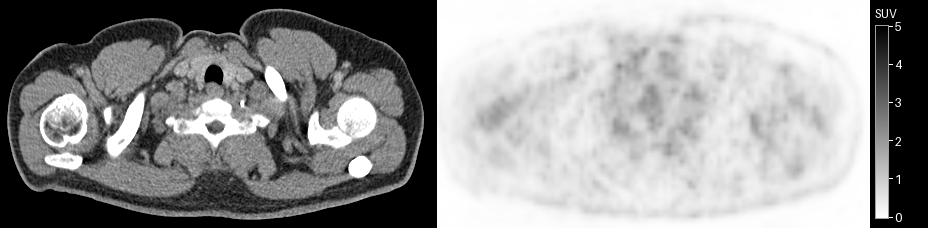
[18F]FDG PET/CT, axial view; left: CT; right: PET, darker meaning more uptake.
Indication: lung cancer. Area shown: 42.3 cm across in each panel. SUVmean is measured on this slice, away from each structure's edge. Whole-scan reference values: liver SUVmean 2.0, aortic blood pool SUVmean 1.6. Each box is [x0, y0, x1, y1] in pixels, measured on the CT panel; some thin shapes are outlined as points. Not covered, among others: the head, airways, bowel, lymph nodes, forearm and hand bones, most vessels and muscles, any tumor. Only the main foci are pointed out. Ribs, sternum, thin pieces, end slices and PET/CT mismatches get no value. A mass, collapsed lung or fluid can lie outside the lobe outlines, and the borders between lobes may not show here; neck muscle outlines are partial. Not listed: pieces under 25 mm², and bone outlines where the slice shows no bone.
Level of the thoracic inlet.
Anatomy and uptake:
- Left lobe of the thyroid: [213, 55, 236, 85]; mean SUV 1.5, below the liver
- Right lobe of the thyroid: [191, 55, 212, 83]; mean SUV 1.6, below the liver
- Left paraspinal muscles: [223, 136, 252, 171]; mean SUV 1.2
- Right paraspinal muscles: [178, 136, 208, 169]; mean SUV 0.9
- Left clavicle: [265, 66, 286, 103]; mean SUV 0.7
- Right clavicle: [105, 94, 143, 155]; mean SUV 0.5
- Left humerus: [336, 97, 376, 140]; mean SUV 0.9
- Right humerus: [40, 94, 86, 147]; mean SUV 1.3
- Left scapula: [308, 112, 355, 147] and [349, 156, 371, 176]; mean SUV 1.2
- Right scapula: [46, 151, 81, 168] and [104, 109, 112, 124]; mean SUV 0.9
- Vertebrae (parts of two levels): [203, 99, 231, 112] and outline 201,115 212,119 203,122 212,136 220,135 226,127 220,118 252,122 255,130 251,134 230,132 215,146 202,132 195,130 180,134 173,129 176,119 195,121; mean SUV 1.6
- Right rib: [166, 118, 174, 123]
- Left rib: [250, 114, 268, 126]